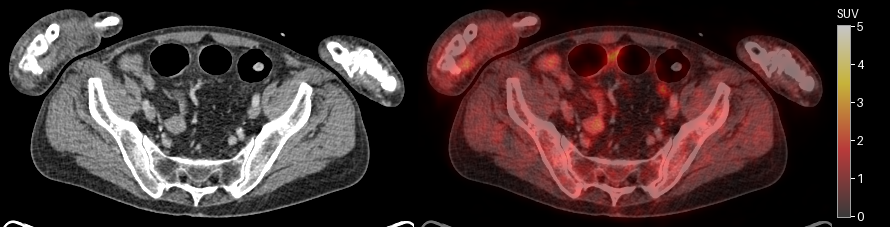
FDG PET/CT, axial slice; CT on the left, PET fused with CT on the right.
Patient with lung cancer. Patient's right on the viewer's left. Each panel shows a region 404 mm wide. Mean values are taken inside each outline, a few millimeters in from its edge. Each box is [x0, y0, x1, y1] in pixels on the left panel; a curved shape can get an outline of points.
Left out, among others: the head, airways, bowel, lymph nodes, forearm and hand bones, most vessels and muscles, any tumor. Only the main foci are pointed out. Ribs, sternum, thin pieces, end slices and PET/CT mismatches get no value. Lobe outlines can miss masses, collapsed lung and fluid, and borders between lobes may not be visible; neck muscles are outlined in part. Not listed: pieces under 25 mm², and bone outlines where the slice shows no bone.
Pelvic level.
Left iliac artery at [253, 94, 259, 103]. Right iliac artery: [142, 98, 149, 110]. Left iliac vein at [248, 104, 259, 117]. Right iliac vein: [145, 106, 156, 119]. Left deep back muscles: [205, 195, 226, 207]. Right deep back muscles, [167, 189, 189, 204], SUVmean 0.7. Left gluteus maximus, outline 308,161 323,161 324,165 320,170 296,177 269,193 254,194 277,172, SUVmean 0.7. Right gluteus maximus outline 76,157 90,158 103,168 118,172 138,186 139,194 130,193 106,177 80,167 74,160: SUVmean 0.7. Left gluteus medius outline 339,94 346,98 350,108 352,136 349,145 340,153 290,160 276,167 282,155 324,127 333,111 334,98: SUVmean 1.0. Right gluteus medius outline 59,89 67,89 75,119 94,137 116,149 126,164 126,170 110,167 90,154 62,150 51,142 48,114 51,100: SUVmean 0.9. The left gluteus minimus is at outline 324,89 335,92 335,96 323,122 300,140 288,142 291,135 307,122 313,113 317,94, SUVmean 0.7. Right gluteus minimus, outline 74,80 82,84 87,108 106,129 110,140 103,139 80,119 71,96 70,86, SUVmean 0.8. The left iliopsoas is at [262, 68, 320, 117], SUVmean 0.9. The right iliopsoas is at [83, 63, 139, 117], SUVmean 0.9. Left ilium outline 302,83 310,88 309,116 284,141 258,182 241,196 234,196 234,189 244,182 245,166 257,135 265,124 290,107: SUVmean 1.4. Right ilium outline 90,78 101,83 109,107 123,120 135,124 141,134 150,174 163,188 159,196 151,196 142,188 128,167 116,138 91,113: SUVmean 1.3. Sacrum, outline 144,138 167,157 193,161 230,160 248,144 252,143 252,148 244,163 243,179 236,183 232,193 225,190 222,185 224,175 218,170 204,180 194,180 183,170 177,171 180,185 189,183 194,188 216,186 210,193 202,194 196,204 193,195 184,188 176,185 162,187 151,170, SUVmean 1.2.